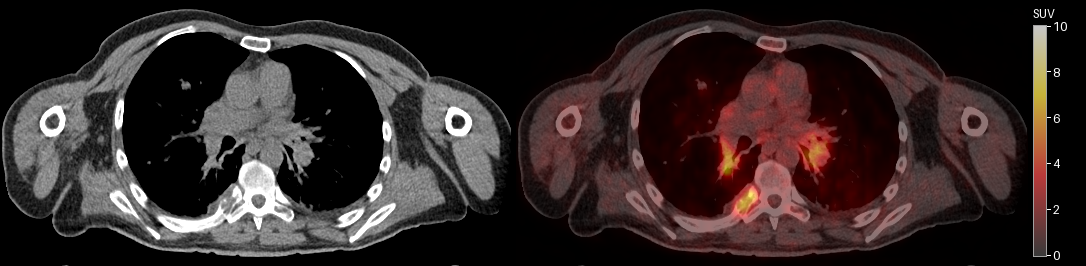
18F-FDG PET/CT, axial view; CT on the left, PET fused with CT on the right.
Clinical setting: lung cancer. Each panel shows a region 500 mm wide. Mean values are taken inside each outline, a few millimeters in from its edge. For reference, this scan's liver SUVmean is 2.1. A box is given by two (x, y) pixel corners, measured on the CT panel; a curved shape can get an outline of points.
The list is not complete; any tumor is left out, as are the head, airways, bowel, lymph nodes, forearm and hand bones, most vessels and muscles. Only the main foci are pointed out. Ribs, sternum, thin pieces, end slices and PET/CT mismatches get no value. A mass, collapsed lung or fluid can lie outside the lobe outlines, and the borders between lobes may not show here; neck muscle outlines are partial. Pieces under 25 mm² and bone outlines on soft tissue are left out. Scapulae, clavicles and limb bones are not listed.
The slice passes through the chest.
The left lower lobe is at (277, 150)-(377, 210), SUVmean 1.2, below the liver. The right lower lobe is at (135, 145)-(243, 216), SUVmean 0.8, well below the liver. Left upper lobe, (271, 45)-(382, 166), SUVmean 0.6, well below the liver. Right upper lobe, (123, 33)-(247, 172), SUVmean 0.6, well below the liver. Aorta, (226, 74)-(257, 107) and (260, 145)-(283, 167), SUVmean 1.6, below the liver. Pulmonary artery, outline (266, 65) (279, 65) (290, 74) (290, 84) (282, 101) (263, 110) (248, 126) (214, 136) (215, 125) (226, 117) (260, 104) (258, 71), SUVmean 1.4, below the liver. Left deep back muscles, (263, 216)-(297, 238), SUVmean 0.8. Right deep back muscles, (217, 216)-(253, 238), SUVmean 1.1. Sternum: (241, 36)-(270, 51). Vertebrae (parts of two levels), (240, 164)-(248, 183) and outline (261, 165) (273, 173) (274, 201) (293, 211) (293, 218) (288, 221) (273, 212) (257, 215) (246, 210) (236, 220) (229, 221) (229, 216) (244, 203) (244, 185) (253, 187) (263, 176) and (254, 216)-(260, 227), SUVmean 1.8. The right ribs are at (157, 27)-(193, 46) and (115, 100)-(123, 129) and (117, 150)-(126, 169) and (131, 185)-(146, 207) and outline (236, 187) (241, 195) (240, 201) (214, 226) (174, 230) (160, 220) (160, 217) (180, 221) (207, 219) (230, 199). Left ribs at (337, 53)-(365, 78) and (383, 122)-(390, 141) and (380, 157)-(388, 173) and (368, 185)-(380, 201) and (276, 187)-(288, 204) and (335, 210)-(362, 226).
A focus of increased uptake lies in the chest, right of the midline, next to the right lower lobe, at (203, 136)-(225, 177); peak SUV 7.2 in this picture. There is a focus of increased uptake at the edge of a right rib (peak SUV 7.0 in this picture), at (217, 186)-(243, 216). Focal uptake in the chest, left of the midline, next to the left lower lobe and the left upper lobe, at (281, 131)-(314, 171): peak SUV 5.9 in this picture. Focal uptake in the chest, right of the midline, next to the right upper lobe, at (209, 109)-(215, 115): peak SUV 3.3 in this picture.